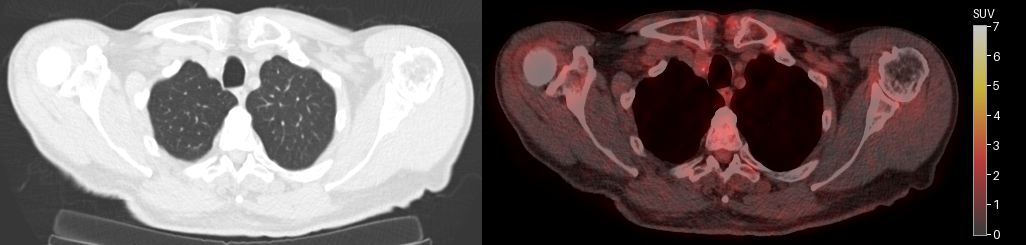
PET/CT with FDG, axial view (lung window); left: CT; right: fused PET/CT.
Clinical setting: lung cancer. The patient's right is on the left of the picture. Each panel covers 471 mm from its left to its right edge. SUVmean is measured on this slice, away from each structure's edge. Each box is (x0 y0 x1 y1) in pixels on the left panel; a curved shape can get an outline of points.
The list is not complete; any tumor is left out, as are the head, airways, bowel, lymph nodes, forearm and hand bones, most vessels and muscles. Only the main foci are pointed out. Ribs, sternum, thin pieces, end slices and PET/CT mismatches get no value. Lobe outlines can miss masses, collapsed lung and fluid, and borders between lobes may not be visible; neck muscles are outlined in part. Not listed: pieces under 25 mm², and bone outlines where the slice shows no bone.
Chest.
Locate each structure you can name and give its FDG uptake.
| Structure | Location | Uptake |
|---|---|---|
| upper lobe of the left lung | (245 55 335 170) | mean SUV 0.4 |
| upper lobe of the right lung | (147 60 237 161) | mean SUV 0.4 |
| left paraspinal muscles | (244 175 275 199) | mean SUV 0.8 |
| right paraspinal muscles | (198 174 233 198) | mean SUV 0.7 |
| left clavicle | (248 18 292 47) | mean SUV 1.4 |
| right clavicle | (153 17 219 47) | mean SUV 1.0 |
| left humerus | (392 47 442 101) | mean SUV 0.6 |
| right humerus | (36 46 70 86) | mean SUV 0.6 |
| left scapula | outline 389,82 412,106 395,127 379,139 356,171 326,189 326,184 343,178 370,151 377,136 385,87 | mean SUV 0.9 |
| right scapula | outline 94,46 105,58 109,71 99,103 101,125 117,147 124,149 137,164 150,169 149,174 109,145 93,119 79,106 77,95 59,93 68,76 86,62 88,49 | mean SUV 1.2 |
| vertebrae (parts of three levels) | (228 106 243 117) and (219 111 255 150) and outline 250,154 256,165 263,166 272,174 270,181 265,181 252,171 247,171 239,179 241,175 236,172 241,171 and (204 155 232 179) | mean SUV 1.9 |
| right ribs | (164 62 180 76) and (134 91 149 108) and (145 137 158 156) and (190 160 212 176) | - |
| left ribs | (284 40 309 65) and (322 71 340 87) and (336 111 344 131) and outline 258,145 270,161 285,171 304,171 324,162 330,164 317,178 298,181 263,165 255,156 | - |